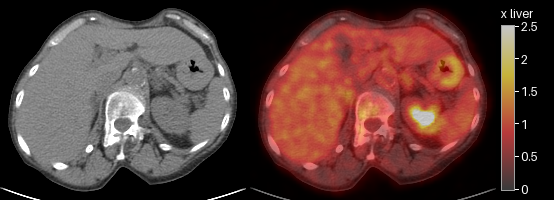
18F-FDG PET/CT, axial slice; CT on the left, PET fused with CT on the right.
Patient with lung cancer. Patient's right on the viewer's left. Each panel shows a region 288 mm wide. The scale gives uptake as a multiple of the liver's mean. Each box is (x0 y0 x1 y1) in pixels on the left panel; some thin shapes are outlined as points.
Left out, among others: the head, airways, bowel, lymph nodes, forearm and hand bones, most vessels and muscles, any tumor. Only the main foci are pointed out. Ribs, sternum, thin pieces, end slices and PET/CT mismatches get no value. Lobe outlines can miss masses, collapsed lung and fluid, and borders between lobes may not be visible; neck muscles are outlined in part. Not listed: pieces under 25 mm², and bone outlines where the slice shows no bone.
The slice passes through the abdomen.
On this slice:
- Left adrenal gland: (153 80 161 89)
- Right adrenal gland: (93 97 99 107)
- Gallbladder: (96 47 101 52)
- Left kidney: (151 97 186 132); mean uptake 1.9 times the liver's
- Liver: (21 25 204 160); mean uptake on this slice 1.0 times the whole liver's mean
- Pancreas: (157 71 174 83)
- Spleen: (184 77 224 143); mean uptake 1.0 times the liver's
- Stomach: (176 57 211 89); mean uptake 1.2 times the liver's
- Aorta: (125 67 146 87); mean uptake 0.8 times the liver's
- Inferior vena cava: (96 70 120 92); mean uptake 0.8 times the liver's
- Portal and splenic vein: (102 53 109 60)
- Left deep back muscles: (128 141 180 173); mean uptake 0.4 times the liver's
- Right deep back muscles: (66 148 114 182); mean uptake 0.5 times the liver's
- Vertebrae (parts of two levels): (104 92 144 146) and (110 137 118 144) and (117 152 123 159); mean uptake 1.2 times the liver's
- Right ribs: (29 65 37 75) and (16 90 22 106) and (18 135 28 154) and (86 145 92 151) and (53 163 66 169)
- Left ribs: (218 64 224 75) and (224 88 229 99) and (221 114 229 129) and (191 141 206 151) and (160 144 171 149)
On PET there is increased uptake at (162 109 184 125), in or next to the left kidney (peak above 2.5 times the liver's mean, the top of the scale).